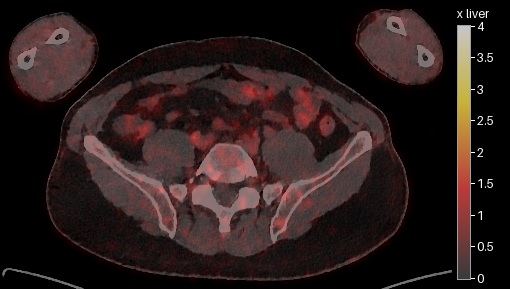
PET/CT with FDG, axial view; PET fused with CT.
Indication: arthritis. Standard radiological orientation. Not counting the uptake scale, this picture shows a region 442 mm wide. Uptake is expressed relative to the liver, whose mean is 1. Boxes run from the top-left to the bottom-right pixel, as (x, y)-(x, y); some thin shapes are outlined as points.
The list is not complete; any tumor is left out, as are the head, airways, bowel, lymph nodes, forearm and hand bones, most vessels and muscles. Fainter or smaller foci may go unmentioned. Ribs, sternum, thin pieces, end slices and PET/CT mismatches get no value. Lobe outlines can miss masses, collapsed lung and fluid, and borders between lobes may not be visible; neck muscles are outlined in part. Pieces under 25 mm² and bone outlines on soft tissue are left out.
Pelvis.
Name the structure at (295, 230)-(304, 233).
Left gluteus maximus.
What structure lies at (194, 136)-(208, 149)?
Right iliac vein.
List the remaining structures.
Right gluteus maximus: (138, 224)-(154, 233)
Right gluteus medius: outline (84, 154) (96, 157) (147, 197) (154, 218) (134, 215) (104, 195) (84, 162); mean uptake 0.2 times the liver's
Left iliac artery: (263, 127)-(273, 136)
Left iliac vein: (238, 136)-(259, 155); mean uptake 0.7 times the liver's
Left deep back muscles: (232, 213)-(267, 253); mean uptake 0.2 times the liver's
Left gluteus medius: outline (362, 156) (367, 156) (368, 167) (357, 189) (307, 226) (295, 226) (292, 219) (298, 208); mean uptake 0.2 times the liver's
Vertebra: (196, 144)-(255, 183) and outline (207, 193) (211, 193) (218, 207) (231, 207) (239, 195) (251, 199) (255, 206) (236, 211) (229, 218) (229, 229) (221, 232) (216, 213) (195, 203) (199, 196); mean uptake 0.6 times the liver's
Left ilium: outline (362, 130) (370, 133) (372, 146) (331, 180) (302, 198) (289, 216) (286, 229) (273, 243) (270, 222) (287, 188) (293, 182) (326, 173); mean uptake 0.4 times the liver's
Right iliopsoas: (112, 130)-(193, 176); mean uptake 0.2 times the liver's
Right iliac artery: (192, 131)-(200, 138)
Right ilium: outline (86, 135) (94, 136) (106, 152) (130, 172) (162, 184) (175, 212) (172, 238) (161, 229) (152, 201) (140, 188) (84, 148); mean uptake 0.4 times the liver's
Left iliopsoas: (261, 130)-(348, 179); mean uptake 0.2 times the liver's
Sacrum: (252, 184)-(281, 204) and (169, 184)-(188, 200); mean uptake 0.4 times the liver's
Right deep back muscles: (180, 207)-(217, 252); mean uptake 0.2 times the liver's